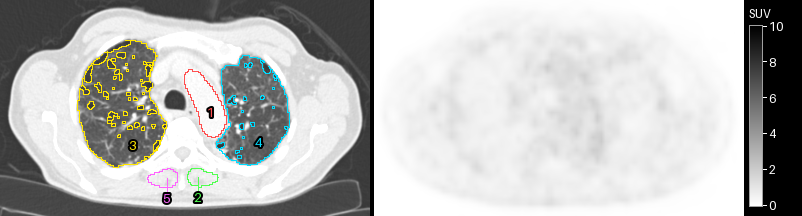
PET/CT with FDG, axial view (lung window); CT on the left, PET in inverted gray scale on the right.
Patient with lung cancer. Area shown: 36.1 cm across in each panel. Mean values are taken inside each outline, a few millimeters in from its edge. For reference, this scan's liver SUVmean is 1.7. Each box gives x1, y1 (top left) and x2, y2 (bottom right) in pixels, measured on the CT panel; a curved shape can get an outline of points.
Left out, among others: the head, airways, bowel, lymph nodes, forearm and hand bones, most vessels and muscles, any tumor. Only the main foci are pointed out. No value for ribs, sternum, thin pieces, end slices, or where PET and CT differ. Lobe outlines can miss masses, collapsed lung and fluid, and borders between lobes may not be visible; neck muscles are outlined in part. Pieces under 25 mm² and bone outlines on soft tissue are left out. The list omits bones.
Chest.
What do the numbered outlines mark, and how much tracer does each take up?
1: aorta, SUVmean 1.2, below the liver
2: left deep back muscles, SUVmean 0.6
3: right upper lobe, SUVmean 0.6, well below the liver
4: left upper lobe, SUVmean 0.7, below the liver
5: right deep back muscles, SUVmean 0.8